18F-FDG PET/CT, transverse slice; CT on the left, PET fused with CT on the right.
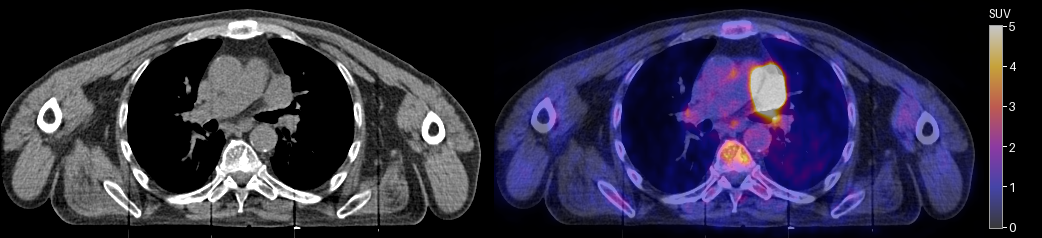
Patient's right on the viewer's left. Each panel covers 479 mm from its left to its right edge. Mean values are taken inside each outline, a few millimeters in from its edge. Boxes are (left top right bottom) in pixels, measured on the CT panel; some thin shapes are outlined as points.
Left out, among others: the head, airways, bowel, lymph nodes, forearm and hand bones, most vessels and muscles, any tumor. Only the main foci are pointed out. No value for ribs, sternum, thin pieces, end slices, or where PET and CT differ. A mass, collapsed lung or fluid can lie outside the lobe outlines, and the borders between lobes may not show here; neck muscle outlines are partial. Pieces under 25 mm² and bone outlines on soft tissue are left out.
Thoracic level.
Lower lobe of the left lung, (271 127 350 189), mean SUV 1.2. The lower lobe of the right lung is at (140 130 223 192) and (195 126 203 134), mean SUV 0.6. Upper lobe of the left lung (271 40 353 143): mean SUV 0.8. Upper lobe of the right lung (127 40 220 162): mean SUV 0.4. The aorta is at (209 56 240 91) and (249 124 277 151), mean SUV 1.6. Pulmonary artery, (195 60 265 120) and (266 87 279 100), mean SUV 1.3. Left paraspinal muscles (248 195 285 212): mean SUV 1.0. Right paraspinal muscles, (200 195 234 212), mean SUV 0.8. Left humerus (422 110 444 143): mean SUV 0.6. The right humerus is at (38 97 61 131), mean SUV 0.9. Left scapula, (337 190 369 217), mean SUV 1.0. Right scapula outline 106,180 113,181 121,189 127,199 140,211 138,216 121,205 106,190 104,186: mean SUV 1.5. Sternum at (223 21 261 38). Vertebrae (parts of two levels), (221 140 260 172) and (209 177 236 200) and (248 177 276 199) and (235 193 247 209), mean SUV 3.0. The right ribs are at (175 33 190 45) and (132 60 148 82) and (120 104 126 128) and (121 141 131 160) and outline 217,167 223,177 207,197 182,203 169,200 178,195 195,192 211,183 217,175 and (134 169 148 189). Left ribs at (288 32 305 43) and (338 63 353 85) and (354 103 360 126) and (349 141 359 162) and outline 262,166 280,183 298,192 316,195 319,199 301,202 279,194 260,177 259,170 and (329 173 345 191).
An area of increased uptake lies in the chest, left of the midline, next to the upper lobe of the left lung and the pulmonary artery, covering (256 61 292 127); peak above the display maximum of SUV 5.